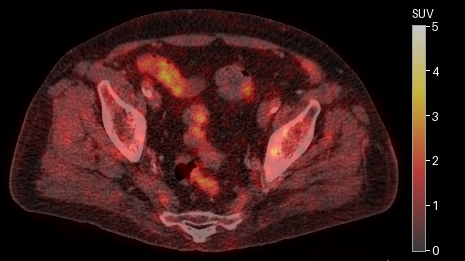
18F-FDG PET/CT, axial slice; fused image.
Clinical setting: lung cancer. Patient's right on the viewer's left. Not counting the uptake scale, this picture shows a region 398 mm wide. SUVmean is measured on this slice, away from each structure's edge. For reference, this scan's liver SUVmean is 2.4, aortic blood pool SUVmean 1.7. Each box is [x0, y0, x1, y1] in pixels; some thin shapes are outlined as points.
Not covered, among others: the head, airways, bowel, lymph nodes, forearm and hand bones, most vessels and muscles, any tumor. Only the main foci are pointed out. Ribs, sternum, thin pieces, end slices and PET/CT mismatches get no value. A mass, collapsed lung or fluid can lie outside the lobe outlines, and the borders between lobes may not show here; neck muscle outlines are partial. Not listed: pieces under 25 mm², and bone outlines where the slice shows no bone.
Pelvic level.
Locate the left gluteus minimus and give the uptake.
Outline 330,110 342,116 331,143 303,165 293,165 315,143 324,116; SUVmean about 1.1.
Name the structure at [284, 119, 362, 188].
Left gluteus medius, SUVmean about 0.8.
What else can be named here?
Right gluteus maximus: outline 49,153 65,166 117,184 140,198 157,216 157,226 142,228 126,215 44,191 41,186 42,166; SUVmean about 0.7
Right gluteus minimus: outline 79,87 84,87 91,95 95,118 111,139 115,152 99,146 85,129 75,100; SUVmean about 1.1
Right gluteus medius: [50, 98, 94, 166]; SUVmean about 1.1
Right iliopsoas: [89, 67, 143, 109]; SUVmean about 0.9
Left iliopsoas: outline 319,84 328,84 332,89 329,100 313,98 288,120 280,125 273,123 279,107 291,104; SUVmean about 0.9
Right external iliac artery: [141, 81, 152, 95]
Left external iliac artery: [270, 98, 280, 111]
Left gluteus maximus: outline 346,179 354,179 357,184 354,197 346,202 287,215 261,228 246,228 250,219 282,199; SUVmean about 0.7
Right ilium: [98, 81, 145, 162]; SUVmean about 1.4
Right external iliac vein: [149, 90, 160, 109]
Left ilium: [264, 99, 320, 182]; SUVmean about 1.6
Sacrum: [159, 212, 241, 242]; SUVmean about 0.7
Left external iliac vein: [258, 101, 271, 125]